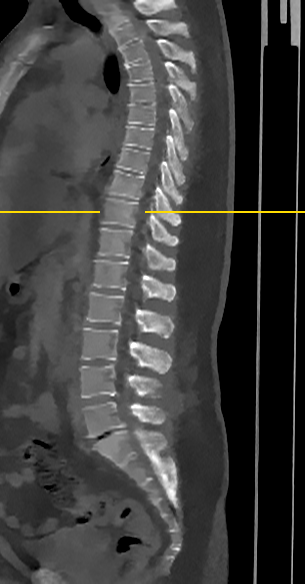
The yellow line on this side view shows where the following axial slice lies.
Level: T11.
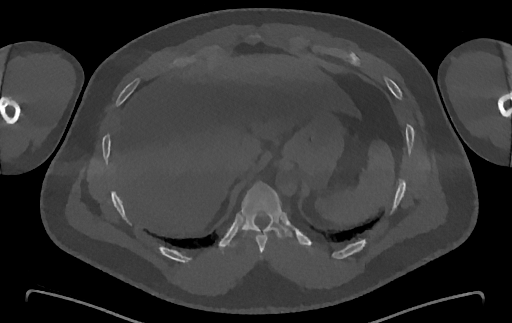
CT, axial slice, bone window.
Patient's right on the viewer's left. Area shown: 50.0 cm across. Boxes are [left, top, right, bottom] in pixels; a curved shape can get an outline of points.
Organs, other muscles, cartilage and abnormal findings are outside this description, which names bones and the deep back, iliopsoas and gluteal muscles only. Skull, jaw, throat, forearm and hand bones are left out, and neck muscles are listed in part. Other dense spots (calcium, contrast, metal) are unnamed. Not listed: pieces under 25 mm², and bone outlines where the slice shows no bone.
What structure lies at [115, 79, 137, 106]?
Right 7th rib.
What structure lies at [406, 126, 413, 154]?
Left 8th rib.
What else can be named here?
Right 9th rib: [112, 193, 131, 226]
Left 7th rib: [385, 78, 402, 100]
Left 11th rib: [281, 214, 311, 245]
Part of T10: [256, 235, 266, 253]
Left deep back muscles: [266, 236, 340, 283]
Right deep back muscles: [174, 238, 257, 291]
Left 6th rib: [351, 53, 360, 65]
Left 9th rib: [391, 183, 405, 214]
Right humerus: [0, 95, 20, 124]
Right 11th rib: [218, 214, 243, 247]
Left 10th rib: [331, 240, 364, 259]
Left humerus: [499, 91, 511, 116]
Right 8th rib: [103, 135, 110, 165]
T11 vertebra: [235, 183, 294, 239]
Right 10th rib: [161, 247, 191, 262]